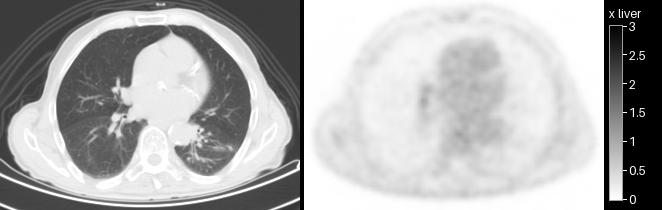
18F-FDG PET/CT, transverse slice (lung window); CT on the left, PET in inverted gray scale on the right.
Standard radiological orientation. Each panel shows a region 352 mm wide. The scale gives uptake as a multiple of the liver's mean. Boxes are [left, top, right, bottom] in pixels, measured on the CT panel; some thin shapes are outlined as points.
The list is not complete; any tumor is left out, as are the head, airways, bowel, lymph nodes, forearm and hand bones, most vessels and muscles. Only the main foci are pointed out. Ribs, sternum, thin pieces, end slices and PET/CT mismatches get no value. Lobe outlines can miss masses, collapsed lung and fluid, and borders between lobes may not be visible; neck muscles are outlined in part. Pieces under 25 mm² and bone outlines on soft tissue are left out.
Chest.
On this slice:
- Lower lobe of the left lung: [175, 114, 242, 175]
- Lower lobe of the right lung: [60, 105, 147, 178]; about 0.3 x liver
- Middle lobe of the right lung: [56, 55, 133, 129]; about 0.2 x liver
- Upper lobe of the left lung: [167, 25, 251, 140]; about 0.2 x liver
- Upper lobe of the right lung: [76, 25, 169, 60]; about 0.1 x liver
- Left atrium: [138, 85, 189, 119]; about 0.8 x liver
- Aorta: [140, 51, 167, 78] and [168, 123, 192, 145]; about 0.8 x liver
- Right ventricular outflow tract where it becomes the main pulmonary artery: [166, 40, 193, 70]; about 0.8 x liver
- Left paraspinal muscles: [160, 174, 188, 188]
- Right paraspinal muscles: [125, 174, 151, 189]; about 0.3 x liver
- Left scapula: outline 275,123 276,131 272,139 253,157 244,161 259,147 264,133
- Right scapula: outline 26,130 34,136 41,153 56,167 66,170 69,175 60,173 36,149 31,148 27,144 24,138
- Sternum: [135, 15, 167, 25]
- Vertebrae (parts of two levels): [127, 128, 181, 180] and [153, 179, 159, 187]; about 0.8 x liver
- Right ribs: [61, 43, 85, 75] and [49, 104, 55, 122] and [55, 134, 64, 152] and [69, 164, 83, 182] and [99, 174, 122, 188]
- Left ribs: [218, 40, 240, 63] and [249, 83, 256, 99] and [249, 111, 257, 130] and [230, 141, 248, 171] and [189, 172, 216, 183]